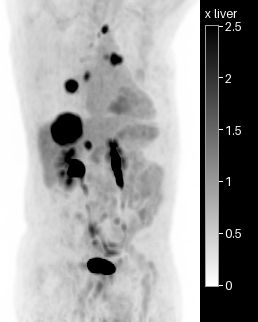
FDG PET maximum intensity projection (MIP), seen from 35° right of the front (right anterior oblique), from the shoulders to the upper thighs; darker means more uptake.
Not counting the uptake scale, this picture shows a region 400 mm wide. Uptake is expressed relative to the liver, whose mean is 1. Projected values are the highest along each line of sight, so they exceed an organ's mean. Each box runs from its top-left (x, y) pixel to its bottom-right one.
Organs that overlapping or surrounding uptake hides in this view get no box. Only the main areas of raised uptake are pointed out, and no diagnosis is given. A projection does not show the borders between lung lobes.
[{"structure": "heart", "location": "(79, 74) to (155, 122)", "uptake": "peak uptake 1.6 times the liver's mean"}, {"structure": "left kidney", "location": "(100, 134) to (129, 187)", "uptake": "peak above 2.5 times the liver's mean, the top of the scale"}, {"structure": "right kidney", "location": "(49, 139) to (88, 192)", "uptake": "peak above 2.5 times the liver's mean, the top of the scale"}, {"structure": "urinary bladder", "location": "(84, 254) to (117, 280)", "uptake": "peak above 2.5 times the liver's mean, the top of the scale"}]
There is a focus of increased uptake in the right lung field, in or next to the right middle lobe (peak above 2.5 times the liver's mean, the top of the scale), at (63, 79) to (79, 92). An area of increased uptake lies in the lower chest or upper abdomen, right of the midline, covering (49, 111) to (83, 145); peak above 2.5 times the liver's mean, the top of the scale. There is a focus of increased uptake in the left lung field, in or next to the left upper lobe (peak above 2.5 times the liver's mean, the top of the scale), at (109, 52) to (123, 65). There is a focus of increased uptake in the left lung field, in or next to the left upper lobe (peak above 2.5 times the liver's mean, the top of the scale), at (100, 24) to (109, 34). A focus of increased uptake lies in the chest, right of the midline, at (83, 71) to (91, 82); peak uptake 2.4 times the liver's mean.